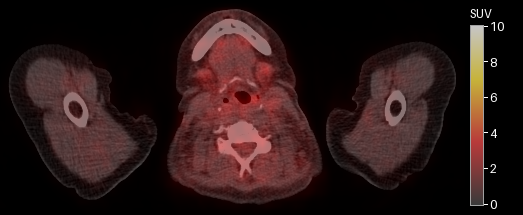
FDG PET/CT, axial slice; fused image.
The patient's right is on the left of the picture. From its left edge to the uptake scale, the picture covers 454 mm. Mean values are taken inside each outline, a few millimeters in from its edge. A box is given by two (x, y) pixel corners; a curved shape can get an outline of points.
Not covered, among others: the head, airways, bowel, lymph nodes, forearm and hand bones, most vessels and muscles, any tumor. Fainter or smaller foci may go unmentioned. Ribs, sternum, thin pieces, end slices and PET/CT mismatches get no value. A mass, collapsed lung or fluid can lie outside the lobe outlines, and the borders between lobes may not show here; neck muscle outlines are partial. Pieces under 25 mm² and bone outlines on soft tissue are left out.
Level of the middle cervical spine.
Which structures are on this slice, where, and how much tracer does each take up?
| Structure | Location | Uptake |
|---|---|---|
| left paraspinal muscles (part) | (253, 157)-(277, 180) | mean SUV 1.9 |
| right paraspinal muscles (part) | (210, 157)-(233, 179) | mean SUV 1.5 |
| left humerus | (385, 90)-(405, 126) | mean SUV 0.7 |
| right humerus | (63, 91)-(88, 127) | mean SUV 0.9 |
| cervical vertebrae (parts of two levels) | (230, 121)-(252, 131) and (214, 126)-(226, 133) and outline (228, 129) (239, 137) (249, 135) (254, 129) (261, 138) (269, 135) (269, 150) (254, 154) (247, 164) (250, 171) (245, 168) (241, 176) (242, 166) (236, 157) (219, 151) (218, 138) (229, 140) | - |
Focal uptake at the level of the middle of the neck, left of the midline, in front of the spine, at (251, 96)-(258, 103): SUV up to 3.7 here.